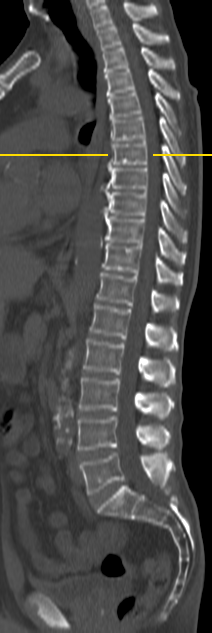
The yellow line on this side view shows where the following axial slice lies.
The line crosses the T7 vertebral body.
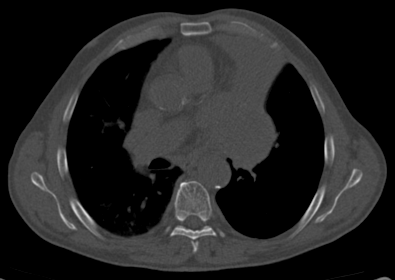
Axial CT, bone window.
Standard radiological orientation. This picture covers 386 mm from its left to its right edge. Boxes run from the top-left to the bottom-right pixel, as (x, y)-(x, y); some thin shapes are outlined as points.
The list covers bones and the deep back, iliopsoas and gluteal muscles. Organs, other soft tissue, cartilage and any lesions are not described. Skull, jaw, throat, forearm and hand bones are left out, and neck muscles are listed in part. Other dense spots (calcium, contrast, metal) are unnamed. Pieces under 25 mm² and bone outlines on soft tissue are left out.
Labeled structures:
- Part of T6: (192, 241)-(197, 251)
- T7 vertebra: (175, 181)-(211, 222) and (171, 227)-(216, 238)
- Left 5th rib: (311, 86)-(324, 112)
- Left 6th rib: (325, 136)-(333, 165)
- Left 7th rib: outline (322, 187) (324, 187) (324, 192) (318, 208) (308, 219) (308, 222) (296, 234) (289, 237) (299, 228) (300, 221) (311, 205) (315, 193)
- Right 5th rib: (63, 93)-(77, 121)
- Right 6th rib: (57, 150)-(67, 178)
- Right 7th rib: outline (72, 199) (79, 202) (79, 205) (90, 216) (102, 238) (95, 235) (81, 222) (72, 209)
- Sternum: (180, 21)-(211, 35)
- Left scapula: outline (354, 169) (361, 172) (360, 180) (341, 193) (330, 213) (322, 220) (316, 221) (318, 216) (332, 206)
- Right scapula: outline (34, 172) (41, 175) (45, 185) (57, 198) (63, 215) (75, 228) (70, 228) (63, 221) (54, 197) (32, 182) (31, 174)
- Left deep back muscles: (200, 239)-(237, 258)
- Right deep back muscles: (149, 236)-(190, 257)